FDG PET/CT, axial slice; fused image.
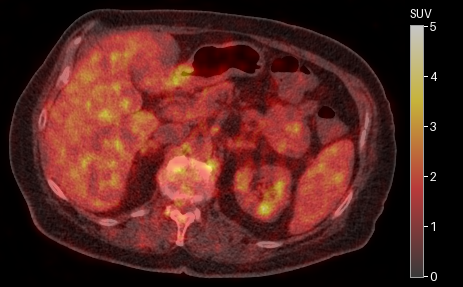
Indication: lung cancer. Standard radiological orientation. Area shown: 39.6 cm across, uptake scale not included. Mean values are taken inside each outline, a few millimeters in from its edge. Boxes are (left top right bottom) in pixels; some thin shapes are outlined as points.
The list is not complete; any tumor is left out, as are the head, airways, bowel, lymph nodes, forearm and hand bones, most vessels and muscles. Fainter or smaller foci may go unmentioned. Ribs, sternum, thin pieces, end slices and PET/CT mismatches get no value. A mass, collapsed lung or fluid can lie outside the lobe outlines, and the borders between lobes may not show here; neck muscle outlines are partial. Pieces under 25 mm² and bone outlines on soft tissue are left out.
The slice passes through the abdomen.
Outlined structures:
Left adrenal gland: (228 140 253 148)
Right adrenal gland: (141 140 157 154)
Gallbladder: (126 64 134 77)
Left kidney: (234 164 291 222); SUVmean 2.2
Liver: (44 30 179 211); SUVmean 2.0
Pancreas: (192 83 233 105); SUVmean 1.6
Spleen: (289 140 354 233); SUVmean 2.0
Stomach: (174 41 264 88); SUVmean 1.0
Aorta: (188 137 211 159); SUVmean 1.7
Inferior vena cava: (154 123 185 142); SUVmean 1.2
Portal and splenic vein: (163 103 216 120); SUVmean 1.8
Left deep back muscles: (188 221 250 259); SUVmean 0.7
Right deep back muscles: (108 217 173 249); SUVmean 1.0
Vertebrae (parts of two levels): (166 157 211 177) and (168 194 182 197) and (165 206 170 214) and (195 209 200 220) and (171 210 194 245); SUVmean 2.1
Right ribs: (58 67 68 82) and (38 109 45 126) and (48 178 65 199) and (131 210 145 216) and (98 220 116 225)
Left ribs: (335 192 351 216) and (258 241 282 246)